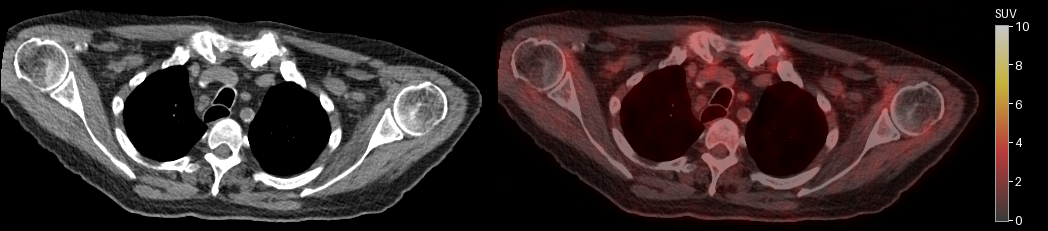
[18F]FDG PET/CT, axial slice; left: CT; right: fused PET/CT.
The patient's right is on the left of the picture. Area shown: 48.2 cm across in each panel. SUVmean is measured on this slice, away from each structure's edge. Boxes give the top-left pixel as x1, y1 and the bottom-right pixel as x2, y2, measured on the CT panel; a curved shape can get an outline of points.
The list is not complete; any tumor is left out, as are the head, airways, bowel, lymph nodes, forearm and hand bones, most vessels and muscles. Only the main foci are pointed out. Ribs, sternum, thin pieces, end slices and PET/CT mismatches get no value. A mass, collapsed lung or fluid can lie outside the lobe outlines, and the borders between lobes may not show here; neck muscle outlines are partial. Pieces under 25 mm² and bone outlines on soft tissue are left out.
Thoracic level.
On this slice:
- Left lower lobe: x1=266 y1=167 x2=285 y2=174
- Left upper lobe: x1=249 y1=83 x2=328 y2=172; SUVmean about 0.6
- Right upper lobe: x1=124 y1=66 x2=205 y2=160; SUVmean about 0.7
- Left deep back muscles: x1=223 y1=167 x2=254 y2=192; SUVmean about 1.0
- Right deep back muscles: x1=183 y1=163 x2=213 y2=189; SUVmean about 0.9
- Left clavicle: x1=252 y1=34 x2=277 y2=66; SUVmean about 1.8
- Right clavicle: x1=187 y1=31 x2=214 y2=61; SUVmean about 2.0
- Left humerus: x1=392 y1=82 x2=446 y2=135; SUVmean about 0.7
- Right humerus: x1=14 y1=38 x2=68 y2=90; SUVmean about 0.8
- Left scapula: outline 387,109 391,110 402,136 371,149 340,179 303,195 305,189 327,184 362,157; SUVmean about 1.2
- Right scapula: outline 69,71 74,76 88,128 115,159 128,167 132,177 97,145 83,120 51,96 51,91; SUVmean about 1.1
- Sternum: x1=238 y1=39 x2=260 y2=56 and x1=211 y1=33 x2=231 y2=50
- Vertebrae (parts of three levels): x1=218 y1=119 x2=239 y2=129 and x1=204 y1=127 x2=240 y2=194 and x1=186 y1=164 x2=196 y2=171; SUVmean about 1.9
- Right ribs: x1=161 y1=49 x2=188 y2=68 and x1=129 y1=73 x2=145 y2=86 and x1=114 y1=96 x2=122 y2=115 and outline 117,129 120,130 120,131 125,135 125,137 130,141 131,145 133,146 133,148 136,150 137,155 142,159 144,163 148,164 149,166 159,166 160,164 166,163 167,161 174,161 175,159 181,159 187,157 190,158 189,163 184,169 181,170 179,169 175,169 174,168 161,168 160,169 159,168 152,168 151,166 143,165 142,163 137,162 133,157 131,157 130,155 127,154 126,150 123,148 123,146 121,145 120,143 120,141 118,140
- Left ribs: x1=281 y1=61 x2=305 y2=86 and x1=320 y1=95 x2=333 y2=111 and x1=329 y1=129 x2=340 y2=149 and x1=243 y1=138 x2=247 y2=144 and outline 318,167 319,171 310,180 291,188 277,188 255,177 259,173 280,180 291,180